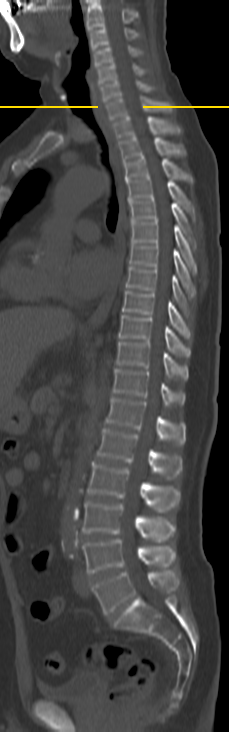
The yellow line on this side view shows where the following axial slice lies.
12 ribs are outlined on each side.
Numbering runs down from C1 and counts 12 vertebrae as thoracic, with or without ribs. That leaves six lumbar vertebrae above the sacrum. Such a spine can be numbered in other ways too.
The line crosses the C7 vertebral body.
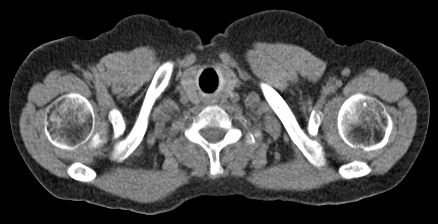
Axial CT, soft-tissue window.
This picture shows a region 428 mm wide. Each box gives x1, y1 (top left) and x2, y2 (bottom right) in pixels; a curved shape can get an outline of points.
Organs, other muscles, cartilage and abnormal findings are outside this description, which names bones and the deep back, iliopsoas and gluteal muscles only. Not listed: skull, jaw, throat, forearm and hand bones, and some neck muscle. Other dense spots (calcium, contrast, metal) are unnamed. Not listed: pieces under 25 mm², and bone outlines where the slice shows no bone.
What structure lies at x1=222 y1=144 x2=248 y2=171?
Left deep back muscles (part).
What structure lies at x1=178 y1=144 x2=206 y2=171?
Right deep back muscles (part).
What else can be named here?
Left clavicle: outline 263,85 282,99 300,128 322,146 323,164 313,163 292,139 268,101
Left humerus: x1=338 y1=94 x2=392 y2=151
Part of T1: x1=247 y1=135 x2=254 y2=141
Right clavicle: outline 167,64 171,66 169,76 151,106 141,139 125,157 112,157 113,144 132,130 156,73
Right scapula: x1=67 y1=162 x2=94 y2=180 and x1=110 y1=111 x2=123 y2=137 and x1=88 y1=133 x2=103 y2=147
Right humerus: x1=44 y1=93 x2=93 y2=150
C7 vertebra: outline 207,107 223,110 231,124 228,128 202,126 197,132 205,141 217,144 232,130 240,132 237,140 218,150 221,172 215,174 212,174 207,150 187,137 183,129 173,128 175,122 181,122 188,129 193,118
Left scapula: x1=340 y1=160 x2=370 y2=177 and x1=309 y1=113 x2=320 y2=136